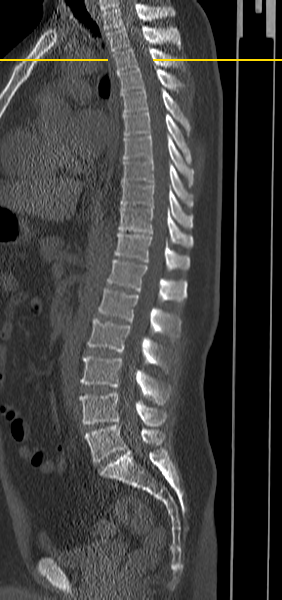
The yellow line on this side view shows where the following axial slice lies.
The line crosses the T3 vertebral body.
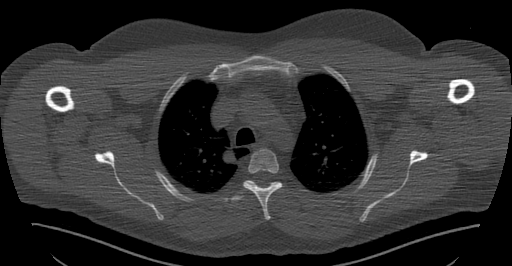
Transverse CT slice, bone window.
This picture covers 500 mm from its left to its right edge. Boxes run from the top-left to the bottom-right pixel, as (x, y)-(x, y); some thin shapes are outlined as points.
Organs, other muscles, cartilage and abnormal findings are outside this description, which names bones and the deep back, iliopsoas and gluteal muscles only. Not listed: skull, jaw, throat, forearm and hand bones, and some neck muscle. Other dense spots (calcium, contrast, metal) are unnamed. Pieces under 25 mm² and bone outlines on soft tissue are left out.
Anatomy:
- T3 vertebra: (248, 149)-(277, 173) and outline (244, 182) (253, 183) (260, 188) (267, 188) (274, 182) (280, 183) (279, 189) (274, 190) (267, 199) (267, 212) (270, 218) (264, 218) (260, 200) (254, 192) (244, 187)
- Part of T4: (231, 196)-(240, 199)
- Left 2nd rib: (323, 65)-(348, 87)
- Left 3rd rib: (358, 154)-(376, 187)
- Right 2nd rib: (160, 74)-(185, 110)
- Right 3rd rib: (155, 171)-(191, 199)
- Sternum: (227, 55)-(291, 77)
- Left humerus: (447, 78)-(475, 104)
- Right humerus: (45, 85)-(74, 112)
- Left scapula: outline (412, 150) (426, 152) (427, 157) (414, 163) (402, 187) (376, 204) (365, 219) (361, 220) (360, 217) (370, 204) (402, 184)
- Right scapula: outline (107, 150) (113, 154) (115, 171) (120, 181) (132, 193) (151, 203) (162, 215) (162, 219) (157, 217) (151, 207) (129, 194) (119, 184) (110, 165) (96, 160) (97, 152)
- Left deep back muscles: (271, 191)-(300, 221)
- Right deep back muscles: (224, 194)-(259, 222)